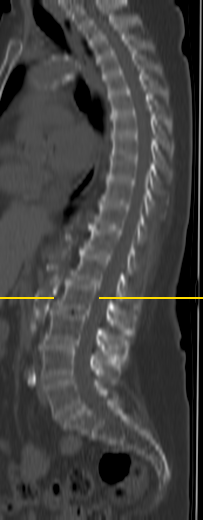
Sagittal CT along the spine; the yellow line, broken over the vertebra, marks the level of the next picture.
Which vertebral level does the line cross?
The slice is at L2.
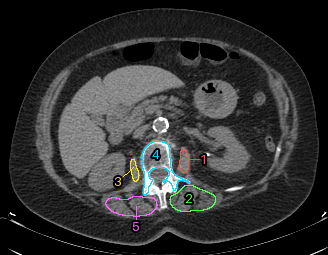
Transverse CT slice, soft-tissue window.
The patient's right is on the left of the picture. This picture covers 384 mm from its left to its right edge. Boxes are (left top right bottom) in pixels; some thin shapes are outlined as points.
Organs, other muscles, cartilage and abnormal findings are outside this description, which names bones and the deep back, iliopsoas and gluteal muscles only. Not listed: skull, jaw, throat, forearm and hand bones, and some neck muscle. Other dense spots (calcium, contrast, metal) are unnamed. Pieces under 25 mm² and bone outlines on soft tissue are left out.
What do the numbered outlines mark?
1: left psoas
2: left deep back muscles
3: right psoas
4: L2 vertebra
5: right deep back muscles
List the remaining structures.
Part of L1: (149 183 172 208)
Left 12th rib: (227 186 242 191)